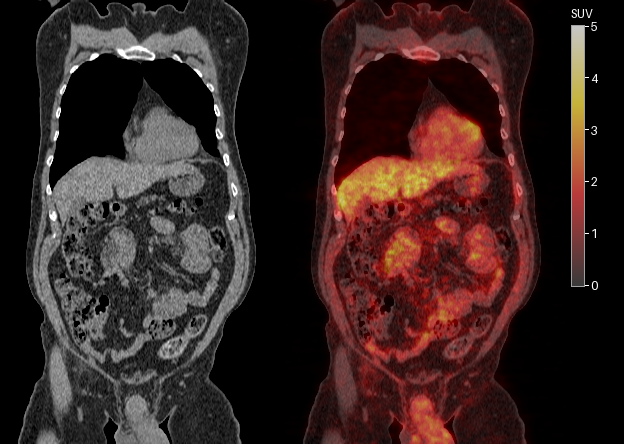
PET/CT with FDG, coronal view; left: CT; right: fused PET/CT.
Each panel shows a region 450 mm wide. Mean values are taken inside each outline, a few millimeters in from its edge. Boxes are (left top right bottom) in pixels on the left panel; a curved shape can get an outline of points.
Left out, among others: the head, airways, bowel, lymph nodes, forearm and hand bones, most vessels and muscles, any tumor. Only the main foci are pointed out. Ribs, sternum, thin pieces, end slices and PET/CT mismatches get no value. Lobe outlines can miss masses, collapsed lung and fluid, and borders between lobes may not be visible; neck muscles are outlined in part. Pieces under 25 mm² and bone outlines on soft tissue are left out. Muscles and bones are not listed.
The plane lies in the front part of the trunk.
On this slice:
- Gallbladder: (67 199 83 216); SUVmean 1.7
- Liver: (53 155 184 222); SUVmean 2.7
- Right lower lobe: outline 84,150 94,150 103,154 89,154 75,162 61,173 51,186 51,165 55,165 68,155 83,152; SUVmean 0.8
- Right middle lobe: (52 112 130 164); SUVmean 0.4
- Left upper lobe: (141 60 217 154); SUVmean 0.3
- Right upper lobe: (60 54 141 115); SUVmean 0.3
- Pancreas: (139 195 161 203)
- Stomach: (169 165 203 196) and (115 204 126 214); SUVmean 1.5
- Myocardium: (162 118 199 156); SUVmean 2.0
- Right atrium: (120 127 135 156); SUVmean 1.1
- Left ventricle: (170 124 194 153); SUVmean 2.2
- Right ventricle: (136 107 173 162); SUVmean 2.0